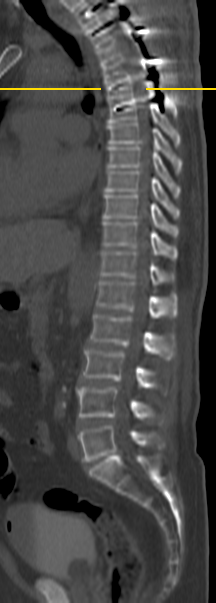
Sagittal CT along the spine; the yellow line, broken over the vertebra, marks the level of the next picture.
The slice is at T5.
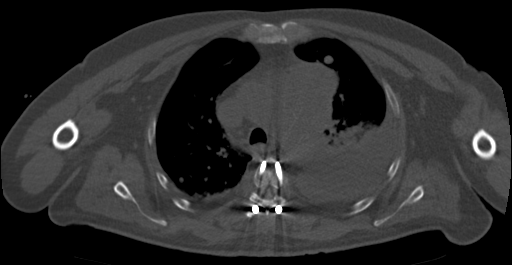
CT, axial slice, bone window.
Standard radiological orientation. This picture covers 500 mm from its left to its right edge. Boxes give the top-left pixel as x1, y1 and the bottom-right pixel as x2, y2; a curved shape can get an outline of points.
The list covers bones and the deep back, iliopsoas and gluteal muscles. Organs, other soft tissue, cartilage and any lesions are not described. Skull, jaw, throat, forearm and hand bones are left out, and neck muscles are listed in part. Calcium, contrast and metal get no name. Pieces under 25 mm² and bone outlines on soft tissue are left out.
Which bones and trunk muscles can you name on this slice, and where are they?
T5 vertebra: x1=253 y1=157 x2=280 y2=188. Sternum: x1=254 y1=23 x2=286 y2=42. Left humerus at x1=472 y1=128 x2=496 y2=159. Right humerus at x1=52 y1=119 x2=78 y2=150. The left scapula is at outline 418,185 422,186 423,194 417,201 403,205 381,224 374,224 375,220 392,214. The right scapula is at outline 119,180 124,182 146,215 162,218 167,224 162,226 158,222 149,220 139,212 132,200 118,195 114,187. Left deep back muscles: x1=278 y1=222 x2=307 y2=235. Right deep back muscles at x1=221 y1=215 x2=259 y2=235. Right ribs at x1=149 y1=119 x2=154 y2=144 and x1=157 y1=173 x2=166 y2=189 and x1=174 y1=199 x2=193 y2=211. Left ribs at x1=385 y1=82 x2=399 y2=115 and x1=388 y1=159 x2=399 y2=180 and x1=348 y1=198 x2=373 y2=214.